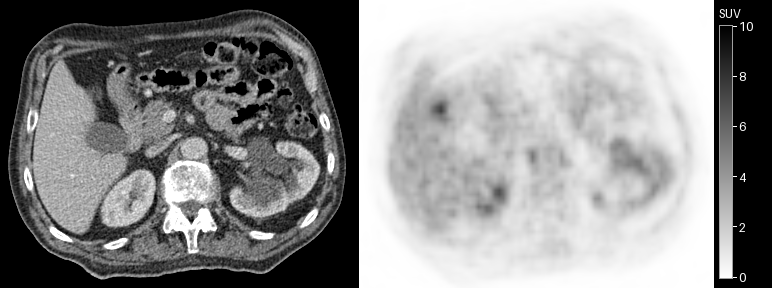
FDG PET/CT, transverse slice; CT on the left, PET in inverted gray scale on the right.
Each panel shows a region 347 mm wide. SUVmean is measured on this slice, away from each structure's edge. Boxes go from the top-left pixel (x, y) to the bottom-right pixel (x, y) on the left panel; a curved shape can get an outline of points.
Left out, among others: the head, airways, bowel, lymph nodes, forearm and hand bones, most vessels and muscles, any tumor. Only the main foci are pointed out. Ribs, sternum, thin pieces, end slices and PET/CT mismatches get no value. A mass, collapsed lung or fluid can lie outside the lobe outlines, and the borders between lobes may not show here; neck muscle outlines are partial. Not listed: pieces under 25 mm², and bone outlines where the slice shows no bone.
Abdomen.
| Structure | Location | Uptake |
|---|---|---|
| gallbladder | (88, 123) to (121, 151) | SUVmean about 1.6 |
| left kidney | outline (284, 141) (292, 141) (306, 149) (320, 166) (310, 190) (284, 210) (269, 216) (250, 216) (237, 210) (230, 200) (233, 186) (240, 186) (245, 194) (253, 197) (261, 197) (265, 192) (270, 197) (282, 194) (296, 164) (293, 157) (284, 160) (277, 154) (277, 143) | SUVmean about 3.1 |
| right kidney | (102, 169) to (155, 225) | SUVmean about 3.7 |
| liver | (33, 60) to (127, 234) and (108, 91) to (126, 104) | SUVmean about 3.1 |
| pancreas | (144, 98) to (172, 136) and (225, 132) to (244, 144) | SUVmean about 2.4 |
| stomach | (107, 61) to (132, 100) | SUVmean about 1.9 |
| aorta | (180, 137) to (207, 159) | SUVmean about 2.8 |
| inferior vena cava | (145, 140) to (169, 156) | - |
| portal and splenic vein | (162, 109) to (176, 122) | - |
| left deep back muscles | (200, 225) to (261, 256) | SUVmean about 1.0 |
| right deep back muscles | (116, 231) to (183, 259) | SUVmean about 1.0 |
| vertebrae (parts of two levels) | (164, 161) to (209, 199) and (164, 208) to (179, 233) and (199, 209) to (215, 230) and (174, 215) to (206, 253) | SUVmean about 2.0 |
| right ribs | (28, 111) to (36, 131) and (25, 169) to (32, 190) and (51, 228) to (72, 241) and (105, 238) to (126, 248) | - |
| left ribs | (321, 114) to (329, 130) and (328, 154) to (333, 173) and (301, 209) to (316, 227) and (250, 231) to (272, 239) | - |
Increased uptake in or close to the left kidney lies at (254, 142) to (264, 149) and (264, 152) to (287, 172); highest among them: peak SUV 5.4 in this picture. On PET there is increased uptake at (117, 203) to (134, 214) and (133, 184) to (146, 202), in or next to the right kidney (highest among them: peak SUV 6.8 in this picture).
There is also increased uptake at (71, 100) to (88, 121) (peak SUV 7.4 in this picture).